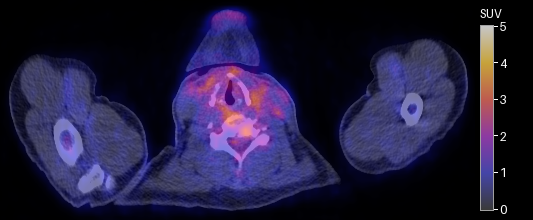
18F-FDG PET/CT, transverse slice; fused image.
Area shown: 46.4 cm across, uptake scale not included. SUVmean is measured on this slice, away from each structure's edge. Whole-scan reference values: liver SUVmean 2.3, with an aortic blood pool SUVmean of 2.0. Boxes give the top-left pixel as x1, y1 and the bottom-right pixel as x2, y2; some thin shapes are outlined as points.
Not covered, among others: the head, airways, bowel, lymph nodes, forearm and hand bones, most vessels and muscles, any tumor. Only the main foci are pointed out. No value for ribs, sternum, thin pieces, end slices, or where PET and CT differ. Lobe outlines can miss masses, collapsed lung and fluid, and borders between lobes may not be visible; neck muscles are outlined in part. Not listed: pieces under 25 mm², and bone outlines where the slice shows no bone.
The slice passes through the middle of the neck.
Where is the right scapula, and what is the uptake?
At x1=78 y1=165 x2=103 y2=192; SUVmean 0.7.
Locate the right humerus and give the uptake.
At x1=54 y1=118 x2=82 y2=167; SUVmean 1.0.
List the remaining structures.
Left humerus: x1=401 y1=92 x2=422 y2=126; SUVmean 0.8
Left deep back muscles (part): x1=245 y1=153 x2=272 y2=182; SUVmean 0.8
Right deep back muscles (part): x1=199 y1=155 x2=231 y2=182; SUVmean 0.9
Cervical vertebrae (parts of two levels): x1=228 y1=115 x2=242 y2=121 and outline 226,120 231,126 255,120 252,127 256,131 265,128 255,136 250,133 225,137 225,144 242,157 253,142 262,139 263,134 267,135 265,144 248,151 241,164 229,151 211,145 210,134 221,134
Right clavicle: x1=106 y1=177 x2=113 y2=187